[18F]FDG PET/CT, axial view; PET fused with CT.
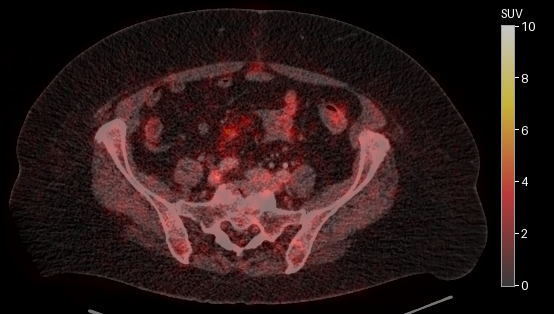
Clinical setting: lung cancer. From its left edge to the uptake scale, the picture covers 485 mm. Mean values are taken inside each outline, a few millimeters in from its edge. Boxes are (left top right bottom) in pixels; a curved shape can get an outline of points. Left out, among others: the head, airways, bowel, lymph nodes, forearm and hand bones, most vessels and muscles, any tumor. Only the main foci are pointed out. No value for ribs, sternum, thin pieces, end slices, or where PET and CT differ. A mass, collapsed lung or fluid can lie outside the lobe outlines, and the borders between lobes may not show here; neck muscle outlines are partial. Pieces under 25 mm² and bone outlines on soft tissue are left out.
Pelvis.
[{"structure": "left iliac artery", "location": "(276 169 290 182)"}, {"structure": "right iliac artery", "location": "(217 157 236 170)"}, {"structure": "left iliac vein", "location": "(247 168 281 193)", "uptake": "SUVmean about 2.3"}, {"structure": "right iliac vein", "location": "(207 171 221 185)"}, {"structure": "left deep back muscles", "location": "(242 248 281 276)", "uptake": "SUVmean about 1.0"}, {"structure": "right deep back muscles", "location": "(194 245 230 271)", "uptake": "SUVmean about 1.1"}, {"structure": "left gluteus maximus", "location": "(314 243 349 262)", "uptake": "SUVmean about 0.9"}, {"structure": "right gluteus maximus", "location": "(122 226 162 253)", "uptake": "SUVmean about 0.9"}, {"structure": "left gluteus medius", "location": "outline 385,161 389,161 395,171 395,188 387,210 346,239 317,247 317,238 323,228 340,209 370,187", "uptake": "SUVmean about 1.1"}, {"structure": "right gluteus medius", "location": "(91 154 162 234)", "uptake": "SUVmean about 1.1"}, {"structure": "left iliacus", "location": "outline 357,149 358,173 349,190 319,207 310,205 311,198 323,188 350,173", "uptake": "SUVmean about 1.1"}, {"structure": "left psoas", "location": "(288 164 315 193)", "uptake": "SUVmean about 1.0"}, {"structure": "right psoas", "location": "(174 158 202 185)", "uptake": "SUVmean about 1.2"}, {"structure": "right iliacus", "location": "outline 131,161 139,171 169,184 176,196 165,197 146,187 134,173", "uptake": "SUVmean about 1.3"}, {"structure": "left ilium", "location": "outline 364,129 386,138 387,150 383,160 369,182 322,223 301,267 287,273 285,257 307,212 326,208 356,182 360,167 359,134", "uptake": "SUVmean about 1.8"}, {"structure": "right ilium", "location": "outline 119,117 124,118 127,126 125,156 133,174 154,194 175,203 176,214 186,229 192,249 187,264 173,256 166,244 156,208 126,179 103,141 96,139 103,124", "uptake": "SUVmean about 1.9"}, {"structure": "sacrum", "location": "(176 186 304 254)", "uptake": "SUVmean about 1.6"}]